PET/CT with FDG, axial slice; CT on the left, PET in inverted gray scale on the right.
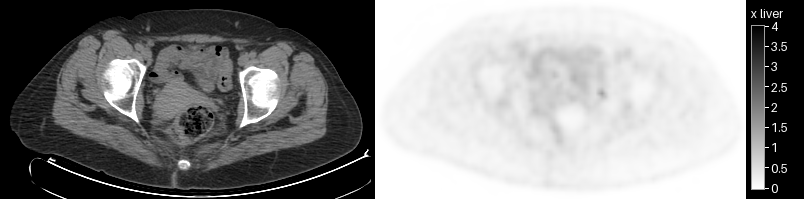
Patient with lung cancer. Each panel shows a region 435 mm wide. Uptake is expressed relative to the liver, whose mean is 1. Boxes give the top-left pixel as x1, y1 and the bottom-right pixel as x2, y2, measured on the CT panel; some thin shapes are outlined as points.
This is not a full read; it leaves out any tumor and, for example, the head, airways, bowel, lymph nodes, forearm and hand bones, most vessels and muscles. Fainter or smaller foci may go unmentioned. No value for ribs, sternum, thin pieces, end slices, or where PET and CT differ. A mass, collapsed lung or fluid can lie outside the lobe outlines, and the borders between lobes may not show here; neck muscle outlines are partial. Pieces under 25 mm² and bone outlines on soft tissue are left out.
The slice passes through the pelvis.
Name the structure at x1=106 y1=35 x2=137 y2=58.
Right iliopsoas, mean uptake 0.4 times the liver's.
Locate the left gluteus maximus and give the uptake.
Outline 319,116 324,125 322,133 310,141 254,154 222,166 207,167 205,164 216,151 247,137 295,127; mean uptake 0.2 times the liver's.
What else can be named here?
Left gluteus medius: x1=291 y1=71 x2=322 y2=123; mean uptake 0.3 times the liver's
Left external iliac or femoral vein: x1=238 y1=54 x2=248 y2=65
Right external iliac or femoral vein: x1=141 y1=48 x2=151 y2=60
Right femur: x1=101 y1=66 x2=130 y2=94; mean uptake 0.2 times the liver's
Left gluteus minimus: x1=278 y1=66 x2=303 y2=115; mean uptake 0.3 times the liver's
Right gluteus minimus: x1=81 y1=68 x2=104 y2=106; mean uptake 0.4 times the liver's
Right gluteus medius: x1=59 y1=53 x2=82 y2=106; mean uptake 0.3 times the liver's
Left iliopsoas: x1=250 y1=46 x2=286 y2=67; mean uptake 0.3 times the liver's
Right gluteus maximus: outline 60,98 96,121 132,133 157,152 159,163 146,163 64,127 54,116 55,106; mean uptake 0.3 times the liver's
Left hip bone around the acetabulum: x1=240 y1=67 x2=277 y2=126; mean uptake 0.4 times the liver's
Right hip bone around the acetabulum: x1=105 y1=59 x2=145 y2=121; mean uptake 0.5 times the liver's
Coccyx or lowest sacrum: x1=178 y1=161 x2=189 y2=168
Left external iliac or femoral artery: x1=249 y1=51 x2=255 y2=57
Right external iliac or femoral artery: x1=135 y1=44 x2=141 y2=50
Left femur: x1=251 y1=78 x2=275 y2=102